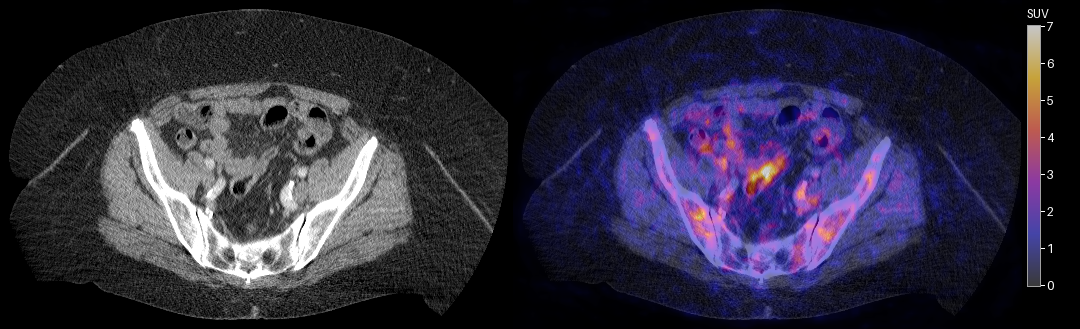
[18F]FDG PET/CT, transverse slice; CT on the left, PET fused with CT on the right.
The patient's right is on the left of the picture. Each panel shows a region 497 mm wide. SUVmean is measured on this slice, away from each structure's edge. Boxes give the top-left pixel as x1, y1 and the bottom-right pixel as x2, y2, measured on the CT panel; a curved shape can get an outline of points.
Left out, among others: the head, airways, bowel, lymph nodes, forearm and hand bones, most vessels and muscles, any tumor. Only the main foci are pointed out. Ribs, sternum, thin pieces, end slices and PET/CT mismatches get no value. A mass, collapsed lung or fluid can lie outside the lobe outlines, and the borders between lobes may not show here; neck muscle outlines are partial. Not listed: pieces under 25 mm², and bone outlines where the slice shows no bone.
The slice passes through the pelvis.
| Structure | Location | Uptake |
|---|---|---|
| left iliac artery | x1=298 y1=166 x2=307 y2=176 | - |
| right iliac artery | x1=205 y1=157 x2=214 y2=168 | - |
| left iliac vein | x1=294 y1=180 x2=308 y2=199 | - |
| right iliac vein | x1=201 y1=169 x2=214 y2=187 | - |
| left deep back muscles | x1=260 y1=279 x2=274 y2=285 | - |
| right deep back muscles | x1=221 y1=274 x2=240 y2=282 | - |
| left gluteus maximus | outline 385,234 396,234 401,241 387,252 337,268 314,281 303,279 314,263 332,251 | SUVmean 0.8 |
| right gluteus maximus | outline 101,220 133,229 191,257 205,278 186,278 170,268 123,252 104,238 100,230 | SUVmean 0.7 |
| left gluteus medius | x1=328 y1=157 x2=407 y2=245 | SUVmean 1.4 |
| right gluteus medius | x1=103 y1=142 x2=173 y2=236 | SUVmean 1.3 |
| left gluteus minimus | outline 374,149 382,149 387,154 387,162 377,174 368,195 349,208 349,203 365,181 | SUVmean 1.4 |
| right gluteus minimus | outline 129,134 136,140 140,164 157,199 152,198 138,182 124,144 | SUVmean 1.3 |
| left iliopsoas | x1=306 y1=137 x2=367 y2=201 | SUVmean 1.3 |
| right iliopsoas | x1=151 y1=132 x2=202 y2=193 | SUVmean 1.3 |
| left ilium | outline 372,137 376,139 376,147 371,151 361,187 337,217 316,255 302,267 294,268 295,246 308,212 318,203 337,195 | SUVmean 2.7 |
| right ilium | outline 137,119 147,132 163,178 194,206 204,243 199,261 178,238 163,200 146,176 140,143 131,128 | SUVmean 2.6 |
| sacrum | x1=198 y1=211 x2=302 y2=284 | SUVmean 2.1 |
There is also increased uptake at x1=238 y1=163 x2=263 y2=185 (peak above SUV 7, the top of the scale), outside the named organs.